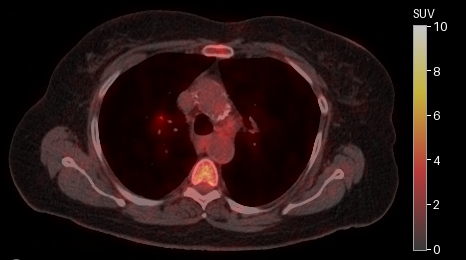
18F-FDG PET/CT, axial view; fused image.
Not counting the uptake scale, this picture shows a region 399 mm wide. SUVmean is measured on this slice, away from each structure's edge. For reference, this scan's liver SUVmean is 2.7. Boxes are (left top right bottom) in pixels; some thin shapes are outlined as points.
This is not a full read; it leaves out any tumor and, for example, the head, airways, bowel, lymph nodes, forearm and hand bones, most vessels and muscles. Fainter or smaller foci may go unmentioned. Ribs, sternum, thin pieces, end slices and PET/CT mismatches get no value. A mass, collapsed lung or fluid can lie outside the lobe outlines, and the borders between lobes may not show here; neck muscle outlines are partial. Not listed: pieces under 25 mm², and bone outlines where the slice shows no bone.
Thoracic level.
On this slice:
Left lower lobe: (223 157 299 205); SUVmean 0.5, well below the liver
Right lower lobe: (152 177 183 198)
Left upper lobe: (221 59 319 173); SUVmean 0.6, well below the liver
Right upper lobe: (100 54 213 196); SUVmean 0.5, well below the liver
Aorta: (197 79 227 118) and (206 134 234 164); SUVmean 2.0, below the liver
Left deep back muscles: (208 202 234 221); SUVmean 0.8
Right deep back muscles: (168 199 199 218); SUVmean 0.9
Left scapula: (284 169 343 212)
Right scapula: outline 65,157 72,159 98,189 122,199 124,204 120,205 112,198 98,192 80,171 63,164 62,159
Sternum: (203 45 232 57)
Vertebra: (192 159 217 185) and (184 189 219 208); SUVmean 4.4
Right ribs: (100 74 117 98) and (92 119 102 161) and (118 188 157 204)
Left ribs: (291 62 311 84) and (318 95 327 113) and (306 132 320 173) and (222 194 268 212)